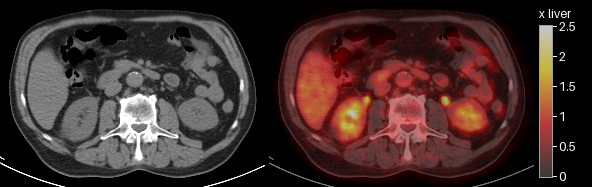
[18F]FDG PET/CT, axial slice; left: CT; right: fused PET/CT.
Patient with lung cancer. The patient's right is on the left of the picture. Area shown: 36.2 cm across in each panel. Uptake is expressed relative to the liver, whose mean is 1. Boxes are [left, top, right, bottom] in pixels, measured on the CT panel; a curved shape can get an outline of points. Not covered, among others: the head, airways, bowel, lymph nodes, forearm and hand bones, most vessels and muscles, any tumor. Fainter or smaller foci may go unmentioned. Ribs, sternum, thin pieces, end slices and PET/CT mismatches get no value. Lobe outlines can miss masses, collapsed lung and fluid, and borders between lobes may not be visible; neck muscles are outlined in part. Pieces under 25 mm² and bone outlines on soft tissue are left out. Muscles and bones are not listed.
Abdominal level.
| Structure | Location | Uptake |
|---|---|---|
| left kidney | [178, 98, 218, 129] | mean uptake 1.2 times the liver's |
| right kidney | [62, 96, 97, 139] | mean uptake 1.4 times the liver's |
| liver | [28, 49, 67, 128] | mean uptake on this slice 1.1 times the whole liver's mean |
| pancreas | [114, 59, 134, 71] | mean uptake 0.6 times the liver's |
| aorta | [126, 71, 143, 87] | mean uptake 0.8 times the liver's |
| inferior vena cava | [104, 81, 121, 95] | - |
On PET there is increased uptake at [174, 98, 178, 103], in or next to the left kidney (peak above 2.5 times the liver's mean, the top of the scale). On PET there is increased uptake at [79, 110, 86, 116], in or next to the right kidney (peak above 2.5 times the liver's mean, the top of the scale).